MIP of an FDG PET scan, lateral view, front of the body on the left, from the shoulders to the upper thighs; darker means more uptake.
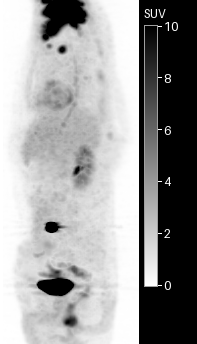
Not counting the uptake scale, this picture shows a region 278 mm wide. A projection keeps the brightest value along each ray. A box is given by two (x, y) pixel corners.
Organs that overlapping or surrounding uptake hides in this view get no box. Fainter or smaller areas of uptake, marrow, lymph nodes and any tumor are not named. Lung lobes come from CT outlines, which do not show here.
Visible uptake, head to foot:
Heart: (28, 73)-(79, 122); peak SUV 5.9 in this picture
Liver: (17, 102)-(102, 182); projected value about SUV 2.9
Urinary bladder: (34, 265)-(81, 299); peak above SUV 10, the top of the scale
Kidney region: (64, 139)-(97, 201); peak above SUV 10, the top of the scale
Increased uptake at the levels from the lower neck down to the chest covers (38, 0)-(90, 42) (peak above SUV 10, the top of the scale). Focal uptake at the level of the chest, at (56, 44)-(68, 54): peak above SUV 10, the top of the scale. A focus of increased uptake lies at the level of the chest, at (45, 43)-(53, 50); peak SUV 6.3 in this picture.
Further increased uptake at (62, 302)-(78, 327), (67, 265)-(85, 276) and (79, 292)-(88, 297) (highest among them: peak above SUV 10, the top of the scale) lies outside the named organs, though on this projection it may overlap them. There is also increased uptake at (43, 221)-(66, 233) on this projection (peak above SUV 10, the top of the scale).